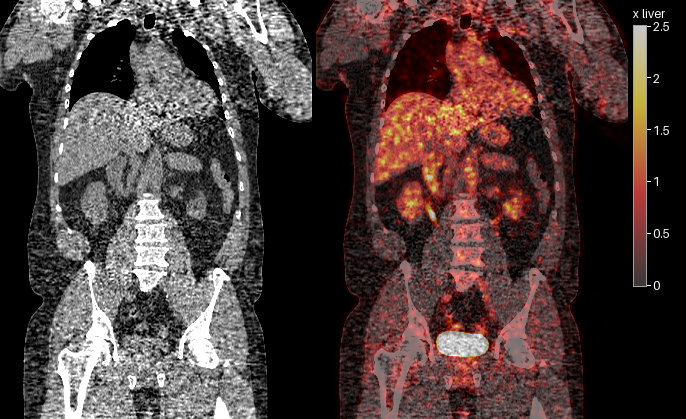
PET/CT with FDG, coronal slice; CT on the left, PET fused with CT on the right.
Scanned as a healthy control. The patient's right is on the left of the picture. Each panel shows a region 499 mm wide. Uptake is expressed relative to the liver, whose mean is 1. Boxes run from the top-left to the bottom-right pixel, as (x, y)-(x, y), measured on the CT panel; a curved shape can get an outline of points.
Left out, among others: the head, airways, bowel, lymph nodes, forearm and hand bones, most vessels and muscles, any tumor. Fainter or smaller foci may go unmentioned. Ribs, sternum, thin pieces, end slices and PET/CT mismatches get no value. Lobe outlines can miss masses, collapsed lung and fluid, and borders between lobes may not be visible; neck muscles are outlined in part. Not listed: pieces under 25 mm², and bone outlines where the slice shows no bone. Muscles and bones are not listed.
The plane lies in the middle of the trunk.
Anatomy and uptake:
Left adrenal gland: (168, 173)-(174, 178)
Urinary bladder: (123, 335)-(168, 352); peak above 2.5 times the liver's mean, the top of the scale
Left kidney: (186, 193)-(205, 219); mean uptake 1.3 times the liver's
Right kidney: (80, 183)-(106, 223)
Liver: (58, 94)-(171, 187); mean uptake on this slice 1.0 times the whole liver's mean
Right lower lobe: outline (79, 89) (117, 91) (121, 94) (128, 94) (128, 99) (119, 99) (111, 93) (98, 91) (81, 97) (69, 109) (71, 91) (78, 91)
Right middle lobe: (71, 72)-(132, 93); mean uptake 0.3 times the liver's
Left upper lobe: outline (175, 31) (181, 32) (182, 36) (187, 40) (189, 38) (195, 41) (204, 50) (218, 84) (221, 100) (218, 99) (209, 84) (201, 80) (198, 75) (194, 74) (185, 65) (182, 54) (173, 43) and (219, 110)-(224, 119); mean uptake 0.2 times the liver's
Right upper lobe: (74, 21)-(134, 75); mean uptake 0.2 times the liver's
Pancreas: (168, 154)-(201, 172); mean uptake 0.6 times the liver's
Stomach: (161, 125)-(193, 147); mean uptake 0.7 times the liver's
Myocardium: outline (183, 78) (201, 79) (213, 89) (215, 104) (212, 110) (204, 115) (185, 116) (175, 115) (166, 109) (164, 94) (174, 107) (182, 111) (199, 111) (208, 104) (209, 94) (207, 89) (198, 83) (180, 84) (177, 81); mean uptake 0.7 times the liver's
Right atrium: (135, 79)-(162, 110); mean uptake 1.0 times the liver's
Left ventricle: (164, 81)-(208, 110); mean uptake 1.0 times the liver's
Aorta: (144, 44)-(167, 84) and (147, 154)-(160, 194); mean uptake 1.0 times the liver's
Left iliac vein: outline (161, 277) (165, 278) (168, 283) (170, 295) (180, 316) (179, 320) (174, 317) (171, 300) (162, 287) (159, 286) (158, 280); mean uptake 0.9 times the liver's
Right iliac vein: (127, 290)-(132, 298)
Inferior vena cava: (127, 155)-(139, 187) and (138, 107)-(145, 113)
Portal and splenic vein: (119, 144)-(129, 153) and (164, 157)-(167, 160)
Pulmonary artery: (163, 54)-(180, 72); mean uptake 1.0 times the liver's
There is also increased uptake at (113, 209)-(118, 219) and (110, 176)-(115, 179) (brightest of these: peak above 2.5 times the liver's mean, the top of the scale).